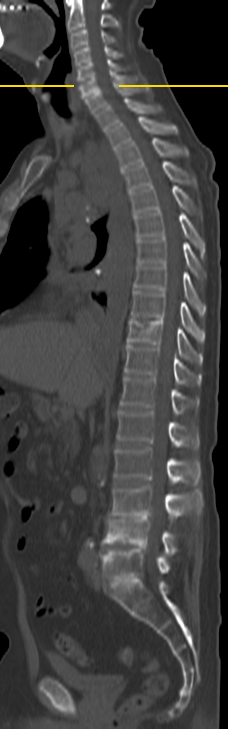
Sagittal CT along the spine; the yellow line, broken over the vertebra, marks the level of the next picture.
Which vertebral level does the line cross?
The line runs through the body of C6.
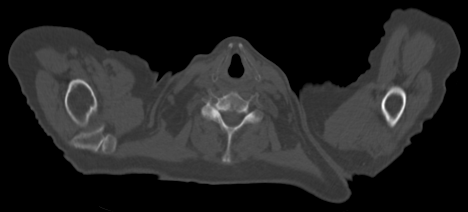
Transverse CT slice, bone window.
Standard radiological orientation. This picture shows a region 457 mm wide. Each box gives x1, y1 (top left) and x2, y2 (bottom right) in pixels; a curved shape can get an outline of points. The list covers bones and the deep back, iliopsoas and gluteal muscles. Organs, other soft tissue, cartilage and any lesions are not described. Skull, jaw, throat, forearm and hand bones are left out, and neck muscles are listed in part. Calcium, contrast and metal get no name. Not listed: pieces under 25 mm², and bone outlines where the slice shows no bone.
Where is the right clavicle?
At x1=101 y1=135 x2=116 y2=152.
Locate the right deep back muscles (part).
At x1=192 y1=126 x2=219 y2=154.
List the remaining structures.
Part of C7: outline 205,105 215,108 221,121 230,128 236,127 247,114 253,111 260,111 263,116 260,121 244,122 236,130 225,130 217,118 202,115 201,110 and x1=222 y1=142 x2=229 y2=161
Right humerus: x1=65 y1=78 x2=97 y2=128
Right scapula: x1=71 y1=124 x2=102 y2=150
Left humerus: x1=381 y1=86 x2=405 y2=127
Left deep back muscles (part): x1=236 y1=132 x2=262 y2=156
C6 vertebra: x1=202 y1=93 x2=256 y2=112 and x1=225 y1=131 x2=233 y2=141 and x1=204 y1=116 x2=217 y2=121